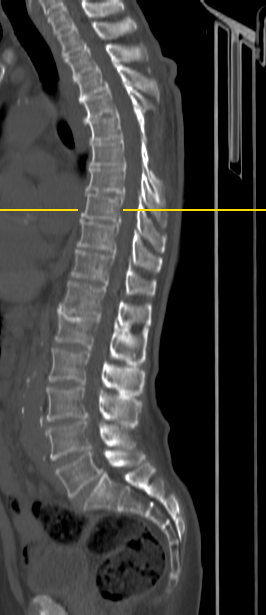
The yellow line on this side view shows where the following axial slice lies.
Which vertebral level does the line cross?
Level: T9.
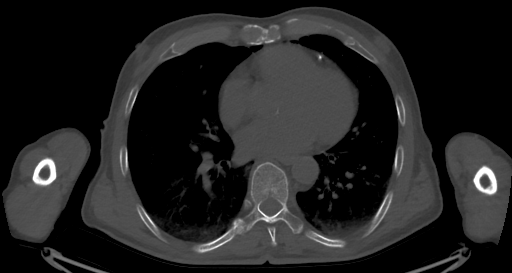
Axial CT, bone window.
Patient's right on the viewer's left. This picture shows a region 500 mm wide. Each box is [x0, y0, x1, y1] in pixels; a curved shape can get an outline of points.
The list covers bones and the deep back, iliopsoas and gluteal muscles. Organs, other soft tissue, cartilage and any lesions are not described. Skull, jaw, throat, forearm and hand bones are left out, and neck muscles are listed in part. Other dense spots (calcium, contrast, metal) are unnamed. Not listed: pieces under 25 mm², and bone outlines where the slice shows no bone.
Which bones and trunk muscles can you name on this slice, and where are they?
Part of T8 at [267, 226, 274, 243]. T9 vertebra: [241, 162, 299, 232]. Left 5th rib: [351, 41, 377, 64]. The left 6th rib is at [396, 97, 404, 125]. Left 7th rib at [394, 147, 403, 176]. The left 8th rib is at outline 389,194 391,194 391,198 384,215 378,224 367,235 363,236. The left 9th rib is at [305, 230, 343, 246]. Right 5th rib: [159, 47, 175, 61]. The right 6th rib is at [125, 87, 136, 117]. The right 7th rib is at [120, 148, 127, 176]. The right 8th rib is at [138, 207, 166, 242]. The right 9th rib is at outline 239,219 241,221 238,231 228,241 211,250 196,250 197,247 222,236. Sternum at [246, 25, 278, 44]. The left humerus is at [473, 165, 497, 195]. The right humerus is at [32, 157, 56, 186]. Left deep back muscles: [277, 226, 312, 250]. The right deep back muscles are at [233, 226, 267, 249].